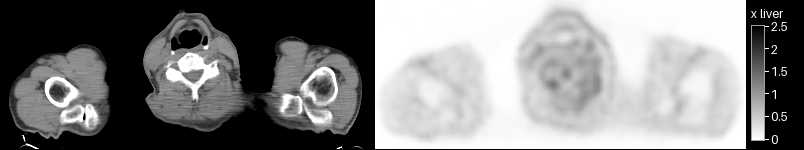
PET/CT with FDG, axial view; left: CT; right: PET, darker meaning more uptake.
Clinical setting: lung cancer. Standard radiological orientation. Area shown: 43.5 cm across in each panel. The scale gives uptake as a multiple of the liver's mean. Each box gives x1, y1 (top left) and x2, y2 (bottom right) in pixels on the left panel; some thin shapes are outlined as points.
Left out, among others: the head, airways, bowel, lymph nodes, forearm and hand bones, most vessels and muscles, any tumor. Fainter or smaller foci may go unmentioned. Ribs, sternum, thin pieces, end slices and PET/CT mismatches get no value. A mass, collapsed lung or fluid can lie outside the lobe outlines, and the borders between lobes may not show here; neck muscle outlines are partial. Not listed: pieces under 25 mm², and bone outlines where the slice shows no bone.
Middle of the neck.
Outlined structures:
Left clavicle: x1=281 y1=95 x2=301 y2=113; mean uptake 0.2 times the liver's
Right clavicle: x1=85 y1=106 x2=95 y2=125
Left humerus: x1=302 y1=67 x2=337 y2=105; mean uptake 0.1 times the liver's
Right humerus: x1=45 y1=76 x2=76 y2=107; mean uptake 0.2 times the liver's
Left scapula: x1=302 y1=98 x2=330 y2=122
Right scapula: x1=61 y1=104 x2=84 y2=121; mean uptake 0.3 times the liver's
Cervical vertebrae (parts of two levels): x1=166 y1=53 x2=200 y2=71 and outline 200,59 205,65 217,61 217,74 204,80 196,90 195,99 192,89 181,80 169,79 167,71 171,68 193,84 204,72 203,68 195,68